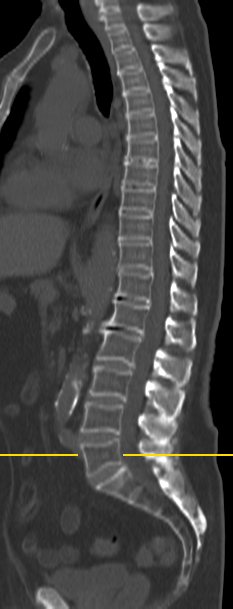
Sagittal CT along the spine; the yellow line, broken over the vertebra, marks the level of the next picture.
Level: L5.
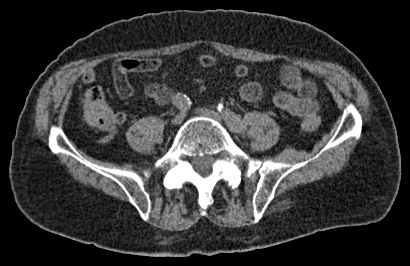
CT, axial slice, soft-tissue window.
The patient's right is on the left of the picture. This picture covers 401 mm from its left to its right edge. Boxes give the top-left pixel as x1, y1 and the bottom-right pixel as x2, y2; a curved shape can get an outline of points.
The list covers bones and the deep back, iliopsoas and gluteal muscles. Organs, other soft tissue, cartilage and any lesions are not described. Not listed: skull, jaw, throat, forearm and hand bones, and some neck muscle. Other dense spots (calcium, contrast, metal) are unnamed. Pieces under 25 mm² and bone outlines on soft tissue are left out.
L5 vertebra at x1=156 y1=118 x2=247 y2=166 and outline 183,163 187,163 203,180 211,176 217,163 222,163 233,177 233,186 225,179 217,180 210,192 213,202 202,206 195,183 186,180 175,188 166,186 185,168. Left ilium: outline 349,103 355,106 361,117 358,136 348,137 285,174 256,222 252,197 263,163 296,164 312,158 333,137. The right ilium is at outline 52,126 61,127 71,146 91,163 136,173 150,200 147,220 115,180 89,168 70,154 52,151 48,143. Sacrum at x1=246 y1=160 x2=261 y2=176. The left deep back muscles are at x1=212 y1=190 x2=250 y2=225. The right deep back muscles are at x1=154 y1=187 x2=196 y2=228. The left gluteus medius is at outline 348,138 353,140 352,154 341,169 285,194 279,191 280,184 289,175 318,160. The right gluteus medius is at outline 60,157 70,158 118,184 124,197 117,199 98,186 75,179 60,165. Left psoas: x1=243 y1=112 x2=276 y2=148. Left iliacus: outline 336,120 338,123 335,131 308,156 295,160 273,159 282,150 307,149 312,146. Right psoas: x1=128 y1=118 x2=164 y2=149.